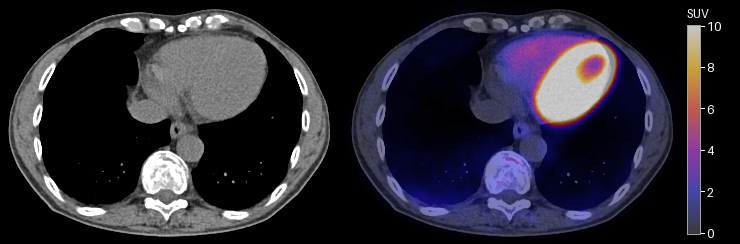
PET/CT with FDG, axial view; CT on the left, PET fused with CT on the right.
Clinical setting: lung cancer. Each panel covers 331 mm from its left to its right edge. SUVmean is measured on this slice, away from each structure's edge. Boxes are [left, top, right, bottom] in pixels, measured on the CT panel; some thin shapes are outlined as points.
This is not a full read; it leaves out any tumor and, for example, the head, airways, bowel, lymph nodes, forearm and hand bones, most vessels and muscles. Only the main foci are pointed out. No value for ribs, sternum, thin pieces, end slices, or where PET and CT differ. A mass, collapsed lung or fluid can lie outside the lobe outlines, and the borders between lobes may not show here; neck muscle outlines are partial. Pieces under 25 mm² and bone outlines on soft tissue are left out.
The slice passes through the chest.
Structures:
Left lower lobe: [193, 94, 301, 210]; SUVmean 0.5
Right lower lobe: [40, 81, 169, 203]; SUVmean 0.6
Right middle lobe: [46, 29, 142, 90]; SUVmean 0.4
Left upper lobe: [265, 44, 299, 96]
Myocardium: outline 242,43 255,44 266,55 263,88 252,105 232,119 222,122 200,119 191,110 191,89 219,55; above SUV 10, the top of the scale
Right atrium: [148, 81, 176, 106]; SUVmean 0.8
Left ventricle: [207, 49, 259, 110]; above SUV 10, the top of the scale
Right ventricle: [156, 35, 242, 93]; SUVmean 3.3
Aorta: [176, 135, 204, 162]; SUVmean 1.1
Inferior vena cava: [130, 100, 166, 123]; SUVmean 0.6
Left deep back muscles: [171, 211, 219, 228]; SUVmean 0.9
Right deep back muscles: [114, 208, 161, 227]; SUVmean 1.0
Vertebra: [142, 151, 187, 193] and [145, 198, 186, 217]; SUVmean 1.8
Right ribs: [39, 64, 53, 90] and [34, 106, 41, 125] and [34, 138, 41, 160] and [45, 177, 62, 200] and [79, 208, 106, 214]
Left ribs: [294, 69, 307, 94] and [302, 112, 309, 131] and [291, 147, 298, 168] and [265, 184, 286, 205] and [222, 211, 246, 217]